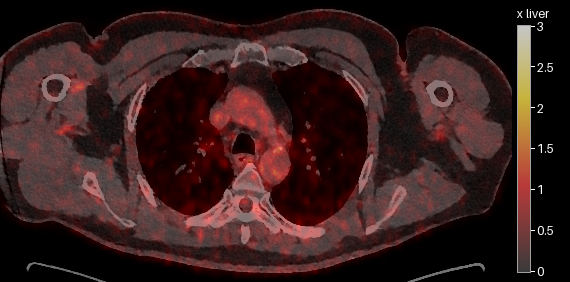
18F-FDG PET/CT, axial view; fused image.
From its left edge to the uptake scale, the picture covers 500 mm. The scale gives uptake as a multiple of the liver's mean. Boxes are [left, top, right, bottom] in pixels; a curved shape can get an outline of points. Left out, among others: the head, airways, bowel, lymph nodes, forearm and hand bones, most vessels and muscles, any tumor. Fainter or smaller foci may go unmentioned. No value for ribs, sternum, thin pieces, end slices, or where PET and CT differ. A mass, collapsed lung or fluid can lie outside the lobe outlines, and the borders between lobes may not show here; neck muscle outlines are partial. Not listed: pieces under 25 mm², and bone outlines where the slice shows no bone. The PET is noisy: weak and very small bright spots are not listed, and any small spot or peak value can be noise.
The slice passes through the chest.
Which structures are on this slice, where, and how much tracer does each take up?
Left lower lobe, [272, 181, 337, 225], mean uptake 0.3 times the liver's. Right lower lobe at outline 227,183 220,199 208,210 198,214 179,213 187,204. Left upper lobe [273, 62, 367, 210]: mean uptake 0.2 times the liver's. Right upper lobe [136, 66, 232, 210]: mean uptake 0.3 times the liver's. Aorta [227, 86, 272, 130] and [259, 148, 289, 183]: mean uptake 0.8 times the liver's. Left deep back muscles [251, 223, 283, 246]: mean uptake 0.4 times the liver's. The right deep back muscles are at [206, 221, 239, 242], mean uptake 0.4 times the liver's. Left humerus, [427, 80, 453, 107], mean uptake 0.2 times the liver's. The right humerus is at [41, 72, 69, 100], mean uptake 0.2 times the liver's. The left scapula is at outline 399,186 406,189 403,200 374,231 367,233 367,227 377,223 387,214 394,192. Right scapula, outline 87,172 94,174 112,213 123,220 132,221 131,226 124,225 116,219 99,197 92,196 84,188 83,178, mean uptake 0.5 times the liver's. Sternum: [231, 43, 269, 66]. The vertebrae (parts of two levels) are at [233, 163, 263, 191] and outline 236,195 257,198 258,208 277,224 277,231 273,233 257,219 246,223 232,219 213,228 210,223 232,205 and [241, 227, 249, 243], mean uptake 0.6 times the liver's. Right ribs: [183, 50, 202, 66] and [127, 84, 145, 129] and [137, 175, 154, 205] and outline 226,190 231,194 230,202 207,225 184,223 192,216 200,215 214,207 223,198. The left ribs are at [297, 50, 307, 61] and [343, 70, 367, 103] and [360, 155, 373, 191] and outline 266,193 271,206 287,221 314,229 320,227 322,234 300,237 284,231 261,205.